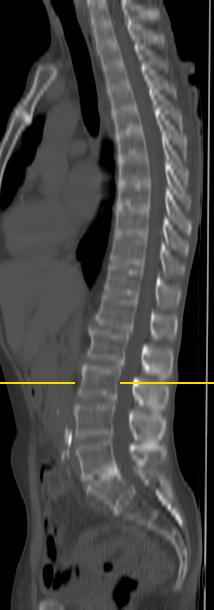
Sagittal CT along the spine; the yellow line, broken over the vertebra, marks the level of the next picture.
The slice is at L3.
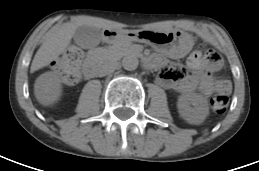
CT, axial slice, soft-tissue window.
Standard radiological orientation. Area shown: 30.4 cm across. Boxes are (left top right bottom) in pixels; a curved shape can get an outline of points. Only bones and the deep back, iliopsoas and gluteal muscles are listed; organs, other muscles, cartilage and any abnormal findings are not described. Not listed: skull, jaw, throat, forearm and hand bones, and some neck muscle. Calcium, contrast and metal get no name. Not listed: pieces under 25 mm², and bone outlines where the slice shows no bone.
L3 at outline 119,77 130,77 139,81 143,90 143,111 167,125 148,121 141,132 134,122 129,122 125,126 123,147 122,128 118,122 113,121 107,129 99,120 82,121 99,116 104,111 107,87 112,80. Left rib 11: (231 100 236 109). The left rib 12 is at (213 125 219 131). Right rib 11 at (23 84 27 97). The right rib 12 is at (36 111 43 119). Left paraspinal muscles at (130 127 187 156). Right paraspinal muscles: (63 124 120 154). Left psoas muscle: (148 84 168 117). Right psoas muscle at (77 81 100 114).